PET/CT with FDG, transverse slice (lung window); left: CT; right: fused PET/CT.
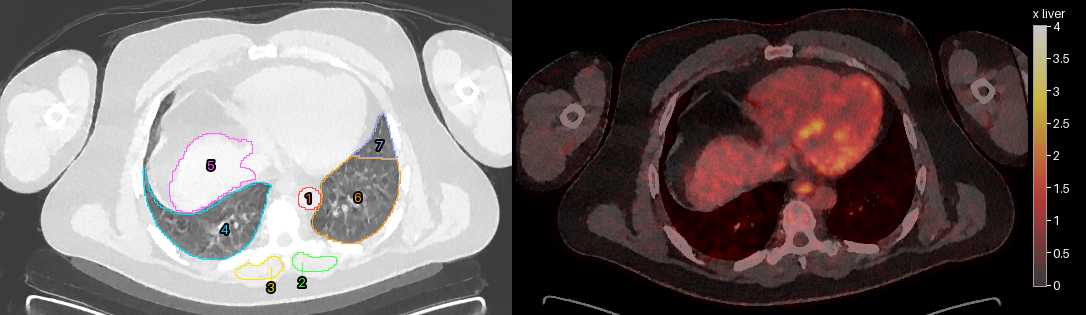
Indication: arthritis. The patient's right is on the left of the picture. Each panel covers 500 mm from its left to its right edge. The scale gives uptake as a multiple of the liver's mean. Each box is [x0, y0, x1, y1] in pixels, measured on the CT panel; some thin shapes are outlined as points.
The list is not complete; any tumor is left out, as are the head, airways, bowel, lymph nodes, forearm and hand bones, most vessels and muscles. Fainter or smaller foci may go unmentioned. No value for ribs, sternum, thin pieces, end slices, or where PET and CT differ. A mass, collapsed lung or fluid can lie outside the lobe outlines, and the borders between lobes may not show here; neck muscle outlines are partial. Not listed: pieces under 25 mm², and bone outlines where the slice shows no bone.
Level of the lung bases and upper abdomen.
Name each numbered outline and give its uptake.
1: aorta, mean uptake 0.8 times the liver's
2: left deep back muscles, mean uptake 0.2 times the liver's
3: right deep back muscles, mean uptake 0.2 times the liver's
4: right lower lobe
5: liver
6: left lower lobe
7: left upper lobe, mean uptake 0.3 times the liver's
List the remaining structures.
Right middle lobe: outline 169,93 172,93 171,100 162,114 158,116 157,140 147,153 150,125 159,104
Myocardium: outline 341,74 356,80 364,92 364,124 359,139 344,159 331,167 311,170 303,163 316,162 336,151 354,127 357,97 351,86 337,82 324,91 307,118 288,132 285,147 277,135 315,86; mean uptake 1.4 times the liver's
Left atrium: [286, 151, 299, 164]
Right atrium: [228, 103, 273, 156]; mean uptake 0.5 times the liver's
Left ventricle: [286, 83, 356, 162]; mean uptake 1.1 times the liver's
Right ventricle: [241, 66, 328, 136]; mean uptake 0.8 times the liver's
Inferior vena cava: [241, 154, 268, 176]; mean uptake 1.2 times the liver's
Left humerus: [456, 78, 479, 103]; mean uptake 0.2 times the liver's
Right humerus: [43, 104, 68, 127]; mean uptake 0.2 times the liver's
Sternum: [248, 45, 276, 59]
Vertebrae (parts of two levels): outline 275,202 286,202 294,208 298,238 304,244 315,242 320,247 318,255 313,255 311,250 298,249 286,255 269,253 258,264 252,261 252,254 264,250 272,241 267,220 and [284, 259, 289, 269]; mean uptake 0.8 times the liver's
Right ribs: [143, 94, 160, 136] and [134, 166, 142, 199] and outline 149,228 160,232 176,248 179,258 190,265 181,264 163,250 155,241 and [220, 249, 252, 268]
Left ribs: [331, 58, 350, 70] and [388, 115, 400, 150] and [400, 166, 408, 194] and [378, 209, 400, 242] and [318, 240, 359, 253]